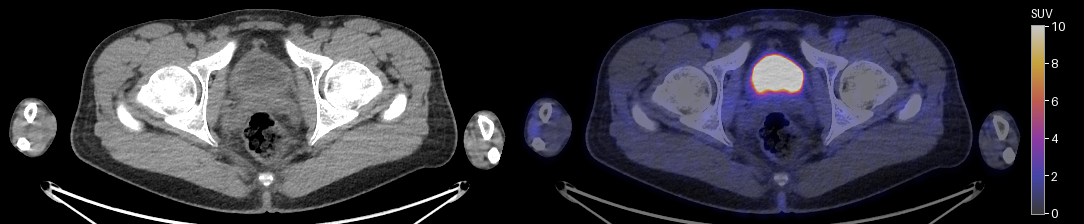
FDG PET/CT, axial view; CT on the left, PET fused with CT on the right.
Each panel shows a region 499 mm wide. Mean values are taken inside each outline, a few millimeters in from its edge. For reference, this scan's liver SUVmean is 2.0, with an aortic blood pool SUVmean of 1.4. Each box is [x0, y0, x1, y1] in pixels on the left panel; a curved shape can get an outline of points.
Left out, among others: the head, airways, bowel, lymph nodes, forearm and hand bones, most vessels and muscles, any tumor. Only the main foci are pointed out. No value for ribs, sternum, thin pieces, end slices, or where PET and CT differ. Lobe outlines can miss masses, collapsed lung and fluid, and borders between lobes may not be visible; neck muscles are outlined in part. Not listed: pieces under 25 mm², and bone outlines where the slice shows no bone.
The slice passes through the pelvis.
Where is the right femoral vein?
At [194, 34, 204, 45].
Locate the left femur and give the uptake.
At [324, 60, 382, 110] and [384, 94, 405, 119]; SUVmean about 0.3.
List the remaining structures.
Coccyx or lowest sacrum: [259, 173, 272, 185]
Urinary bladder: [230, 49, 291, 95]; peak over SUV 10, where the scale ends
Right gluteus medius: [95, 81, 123, 124]; SUVmean about 0.9
Left gluteus maximus: [284, 116, 424, 195]; SUVmean about 0.5
Right femoral artery: [187, 34, 195, 42]
Left femoral artery: [323, 29, 329, 38]
Right gluteus maximus: [101, 126, 244, 196]; SUVmean about 0.6
Right iliopsoas: [152, 34, 188, 58]; SUVmean about 0.6
Left acetabulum, superior pubic ramus and ischium: outline 286,41 332,61 321,74 319,87 333,103 357,114 314,143 310,140 316,128 317,108 312,80 309,73 290,57; SUVmean about 1.0
Right femur: [136, 66, 196, 116] and [119, 107, 138, 129]; SUVmean about 0.4
Right acetabulum, superior pubic ramus and ischium: outline 231,42 236,46 230,59 214,71 207,84 205,119 213,141 208,143 174,127 165,119 184,111 200,96 201,82 190,71 189,65 216,54; SUVmean about 0.9
Left iliopsoas: [327, 27, 368, 57]; SUVmean about 0.6
Left femoral vein: [313, 29, 323, 43]